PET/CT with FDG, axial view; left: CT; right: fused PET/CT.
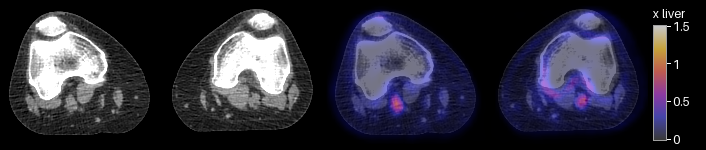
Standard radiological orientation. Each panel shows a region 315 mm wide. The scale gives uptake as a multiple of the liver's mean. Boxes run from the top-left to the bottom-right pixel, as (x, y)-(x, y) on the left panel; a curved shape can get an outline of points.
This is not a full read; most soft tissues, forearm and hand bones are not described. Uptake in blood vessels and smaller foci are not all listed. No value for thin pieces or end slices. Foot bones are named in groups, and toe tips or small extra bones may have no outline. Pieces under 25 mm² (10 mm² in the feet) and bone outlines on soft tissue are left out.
Level of the knees.
| Structure | Location | Uptake |
|---|---|---|
| left femur | (213, 32)-(289, 94) | mean uptake 0.1 times the liver's |
| right femur | (29, 31)-(106, 99) | mean uptake 0.1 times the liver's |
| left patella | (249, 13)-(274, 29) | mean uptake 0.2 times the liver's |
| right patella | (36, 17)-(65, 35) | mean uptake 0.1 times the liver's |